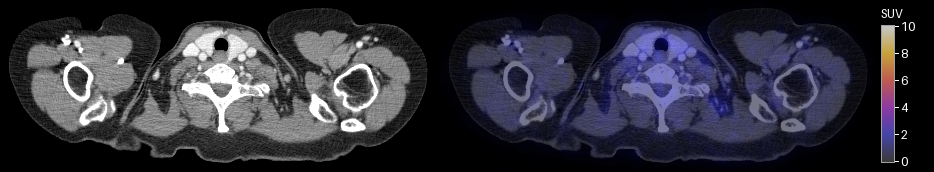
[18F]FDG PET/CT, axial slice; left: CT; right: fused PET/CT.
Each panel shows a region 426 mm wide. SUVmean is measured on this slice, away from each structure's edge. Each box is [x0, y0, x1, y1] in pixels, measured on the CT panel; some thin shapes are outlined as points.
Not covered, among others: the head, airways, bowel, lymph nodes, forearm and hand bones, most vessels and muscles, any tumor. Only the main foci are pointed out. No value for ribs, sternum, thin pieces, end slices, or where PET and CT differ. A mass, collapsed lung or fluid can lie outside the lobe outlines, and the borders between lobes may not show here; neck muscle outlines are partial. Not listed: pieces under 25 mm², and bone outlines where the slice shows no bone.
The slice passes through the thoracic inlet.
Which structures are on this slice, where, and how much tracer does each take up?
On this slice:
Left lobe of the thyroid: [227, 34, 247, 59]; mean SUV 1.8
Right lobe of the thyroid: [195, 31, 221, 55]; mean SUV 1.7
Left paraspinal muscles: [227, 100, 253, 126]; mean SUV 0.9
Right paraspinal muscles: [185, 97, 213, 123]; mean SUV 0.8
Left clavicle: [310, 96, 335, 121]
Left humerus: [334, 63, 376, 112]; mean SUV 0.4
Right humerus: [63, 60, 92, 102]; mean SUV 0.5
Left scapula: [341, 117, 363, 130]
Right scapula: [80, 96, 106, 123]; mean SUV 0.5
Vertebrae (parts of two levels): [202, 64, 233, 82] and outline 191,83 207,84 219,98 226,97 234,83 250,84 261,90 261,96 244,94 231,100 223,110 227,130 219,131 218,107 207,93 188,93 184,86; mean SUV 1.3
Left rib: [256, 84, 267, 91]